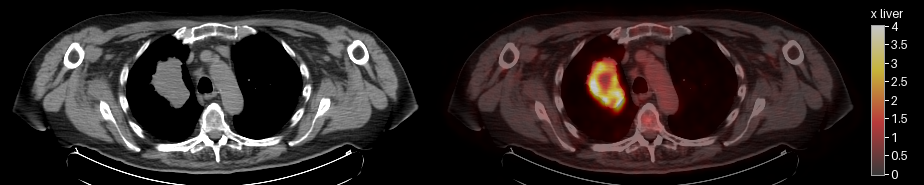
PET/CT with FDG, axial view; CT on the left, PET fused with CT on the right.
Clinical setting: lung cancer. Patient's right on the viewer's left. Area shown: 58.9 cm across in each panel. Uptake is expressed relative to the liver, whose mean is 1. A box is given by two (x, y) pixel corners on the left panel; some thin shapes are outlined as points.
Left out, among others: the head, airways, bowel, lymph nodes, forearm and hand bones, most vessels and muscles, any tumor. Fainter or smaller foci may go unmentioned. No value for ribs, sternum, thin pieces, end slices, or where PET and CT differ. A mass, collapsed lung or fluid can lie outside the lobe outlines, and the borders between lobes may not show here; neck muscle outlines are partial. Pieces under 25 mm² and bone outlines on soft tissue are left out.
The slice passes through the chest.
Structures:
Left lower lobe: (234, 110)-(286, 138); mean uptake 0.2 times the liver's
Right lower lobe: (177, 126)-(193, 139)
Left upper lobe: (232, 34)-(301, 118); mean uptake 0.2 times the liver's
Right upper lobe: (128, 36)-(201, 140); mean uptake 0.3 times the liver's
Aorta: (210, 61)-(243, 114); mean uptake 0.7 times the liver's
Left deep back muscles: (221, 147)-(243, 159); mean uptake 0.3 times the liver's
Right deep back muscles: (189, 147)-(213, 161); mean uptake 0.4 times the liver's
Left humerus: (347, 39)-(367, 63); mean uptake 0.3 times the liver's
Right humerus: (65, 42)-(84, 67); mean uptake 0.2 times the liver's
Left scapula: outline (323, 97) (329, 98) (329, 105) (315, 119) (310, 133) (300, 142) (290, 144) (290, 141) (303, 136) (309, 129)
Right scapula: outline (102, 100) (107, 103) (121, 134) (126, 140) (138, 147) (139, 149) (137, 150) (130, 147) (120, 134) (115, 124) (110, 119) (105, 118) (103, 116) (100, 110) (100, 102)
Sternum: (190, 23)-(237, 40)
Vertebrae (parts of two levels): (202, 105)-(225, 131) and (219, 136)-(226, 142) and (204, 137)-(211, 142) and (204, 141)-(225, 161) and (229, 143)-(240, 149) and (191, 145)-(203, 152); mean uptake 0.9 times the liver's
Right ribs: (136, 42)-(148, 57) and (121, 68)-(127, 84) and (120, 97)-(128, 112) and (130, 123)-(143, 137) and outline (202, 130) (206, 134) (200, 141) (186, 150) (159, 149) (161, 145) (174, 145) (195, 138)
Left ribs: (282, 42)-(294, 56) and (301, 65)-(307, 77) and (303, 86)-(309, 100) and (291, 110)-(302, 126) and outline (227, 127) (232, 133) (248, 139) (281, 138) (272, 144) (248, 145) (239, 143) (227, 135)
Increased uptake in the right lung field, in or next to the right upper lobe covers (152, 60)-(190, 113) (peak above 4 times the liver's mean, the top of the scale).